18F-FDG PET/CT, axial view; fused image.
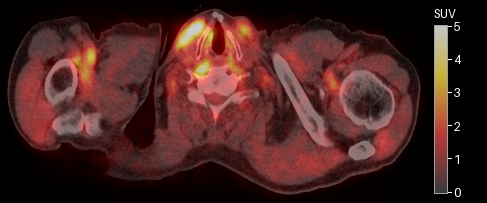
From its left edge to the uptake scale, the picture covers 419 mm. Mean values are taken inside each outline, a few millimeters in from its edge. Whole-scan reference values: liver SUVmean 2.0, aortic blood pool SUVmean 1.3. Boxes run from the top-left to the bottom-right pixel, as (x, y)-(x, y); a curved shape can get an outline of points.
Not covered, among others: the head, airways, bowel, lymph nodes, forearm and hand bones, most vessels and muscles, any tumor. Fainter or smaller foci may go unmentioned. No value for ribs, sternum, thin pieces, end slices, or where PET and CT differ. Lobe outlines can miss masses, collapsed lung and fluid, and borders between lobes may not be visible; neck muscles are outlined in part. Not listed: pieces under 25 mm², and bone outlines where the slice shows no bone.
Level of the lower cervical spine.
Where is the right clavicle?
At (84, 114)-(101, 134).
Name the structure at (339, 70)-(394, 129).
Left humerus, SUVmean 0.4.
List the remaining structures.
Left scapula: (349, 141)-(374, 159); SUVmean 0.3
Left clavicle: outline (274, 53) (286, 62) (312, 108) (332, 123) (325, 131) (328, 144) (317, 141) (302, 122) (275, 69); SUVmean 0.5
Right humerus: (44, 59)-(76, 106); SUVmean 0.6
Left deep back muscles (part): (225, 111)-(250, 140); SUVmean 0.9
Right scapula: (53, 106)-(84, 134); SUVmean 0.4
Right deep back muscles (part): (180, 107)-(205, 137); SUVmean 1.0
Cervical vertebrae (parts of two levels): (186, 66)-(245, 94) and (226, 81)-(236, 94) and (188, 89)-(202, 99) and outline (249, 89) (258, 92) (258, 96) (245, 97) (241, 102) (229, 100) (216, 117) (214, 116) (211, 106) (221, 106) (231, 95) and (189, 97)-(205, 105); SUVmean 1.1
Right thyroid lobe: (185, 45)-(196, 62)
A focus of increased uptake lies in the lower neck, right of the midline, in front of the spine, at (176, 20)-(214, 49); peak above SUV 5, the top of the scale. There is a focus of increased uptake in the lower neck, right of the midline, next to the spine (peak SUV 4.9 in this picture), at (194, 59)-(209, 76). A focus of increased uptake lies in the right arm or shoulder, at (87, 49)-(94, 64); peak SUV 3.7 in this picture. There is a focus of increased uptake in the lower neck, left of the midline, in front of the spine (peak SUV 3.4 in this picture), at (240, 26)-(248, 35). There is a focus of increased uptake in the lower neck, left of the midline, next to the spine (peak SUV 3.0 in this picture), at (229, 57)-(236, 70). A focus of increased uptake lies in the right arm or shoulder, at (83, 66)-(87, 78); peak SUV 2.9 in this picture. At the edge of a vertebra, degenerative change or muscle can take up FDG; infection, inflammation or a tumor can look the same.